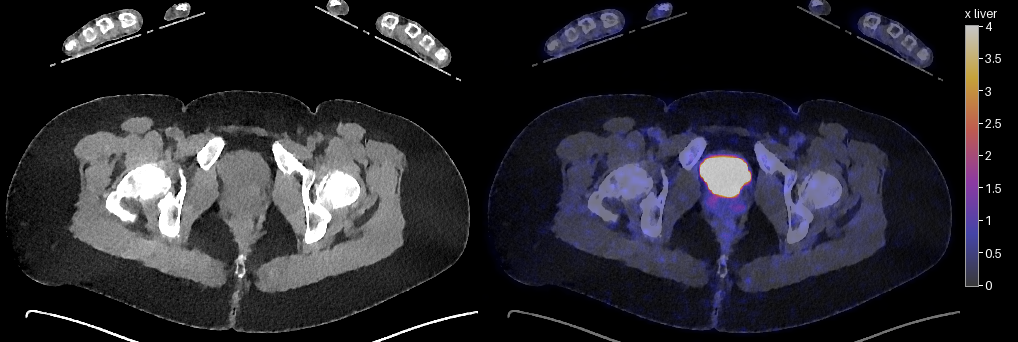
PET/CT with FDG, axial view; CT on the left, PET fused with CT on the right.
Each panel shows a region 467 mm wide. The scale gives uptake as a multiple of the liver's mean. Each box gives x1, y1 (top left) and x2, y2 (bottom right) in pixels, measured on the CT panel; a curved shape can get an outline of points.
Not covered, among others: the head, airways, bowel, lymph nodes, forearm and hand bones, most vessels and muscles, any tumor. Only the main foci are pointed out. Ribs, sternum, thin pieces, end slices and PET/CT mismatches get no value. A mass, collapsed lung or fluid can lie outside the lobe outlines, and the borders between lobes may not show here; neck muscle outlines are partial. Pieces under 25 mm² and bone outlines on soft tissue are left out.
Pelvis.
Anatomy and uptake:
Bladder: x1=218 y1=149 x2=269 y2=185; peak above the display maximum of 4 x liver
Left femoral artery: x1=317 y1=135 x2=322 y2=142
Right femoral artery: x1=166 y1=127 x2=173 y2=135
Left femoral vein: x1=308 y1=138 x2=314 y2=148
Right femoral vein: x1=174 y1=129 x2=183 y2=139
Left gluteus maximus: outline 394,213 400,223 399,242 382,256 291,288 268,291 261,285 260,272 266,264 347,243 385,223; about 0.2 x liver
Right gluteus maximus: outline 86,209 147,240 171,244 208,258 219,267 219,280 216,283 197,282 89,242 78,232 81,215; about 0.2 x liver
Left gluteus medius: x1=357 y1=186 x2=394 y2=232; about 0.3 x liver
Right gluteus medius: x1=86 y1=180 x2=106 y2=211; about 0.3 x liver
Left gluteus minimus: x1=365 y1=181 x2=374 y2=206
Left iliopsoas muscle: x1=324 y1=138 x2=351 y2=165; about 0.2 x liver
Right iliopsoas muscle: x1=137 y1=132 x2=163 y2=157; about 0.3 x liver
Left acetabulum, superior pubic ramus and ischium: outline 273,140 312,175 307,192 309,199 329,211 326,233 312,244 305,242 304,172 300,168 289,173 278,170 265,144; about 0.5 x liver
Right ischium: x1=158 y1=188 x2=185 y2=237; about 0.4 x liver
Right superior pubic ramus: x1=198 y1=136 x2=229 y2=170; about 0.7 x liver
Left femur: x1=318 y1=169 x2=360 y2=208; about 0.4 x liver
Right femur: x1=104 y1=163 x2=169 y2=221; about 0.4 x liver